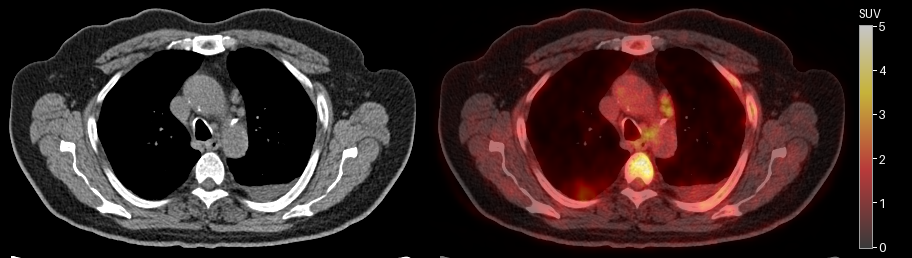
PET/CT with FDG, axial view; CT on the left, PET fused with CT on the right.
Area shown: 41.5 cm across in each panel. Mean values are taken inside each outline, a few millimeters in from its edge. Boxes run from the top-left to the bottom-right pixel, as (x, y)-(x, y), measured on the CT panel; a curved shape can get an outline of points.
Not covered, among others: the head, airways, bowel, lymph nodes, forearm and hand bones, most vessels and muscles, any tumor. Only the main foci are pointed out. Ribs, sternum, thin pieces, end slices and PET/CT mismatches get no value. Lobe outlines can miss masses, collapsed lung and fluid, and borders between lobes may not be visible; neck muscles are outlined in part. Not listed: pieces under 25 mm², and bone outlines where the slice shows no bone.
The slice passes through the chest.
Anatomy and uptake:
- Left lower lobe: (227, 154)-(300, 198); SUVmean 0.9
- Left upper lobe: (229, 50)-(315, 172); SUVmean 0.5
- Right upper lobe: (98, 51)-(200, 198); SUVmean 0.5
- Aorta: (184, 76)-(226, 118) and (223, 123)-(248, 158); SUVmean 1.7
- Left deep back muscles: (212, 199)-(245, 222); SUVmean 0.8
- Right deep back muscles: (170, 197)-(203, 219); SUVmean 0.7
- Left scapula: outline (349, 148) (356, 148) (356, 155) (343, 161) (340, 178) (325, 196) (311, 205) (312, 213) (283, 217) (293, 207) (326, 194) (339, 173) (343, 152)
- Right scapula: outline (62, 141) (73, 143) (75, 165) (89, 185) (108, 201) (124, 208) (129, 217) (97, 208) (101, 199) (75, 171) (72, 154) (60, 148)
- Sternum: (190, 35)-(225, 54)
- Vertebra: (196, 153)-(223, 184) and (192, 188)-(228, 206); SUVmean 3.5
- Right ribs: (98, 74)-(118, 101) and (89, 119)-(97, 152) and outline (107, 173) (111, 173) (122, 187) (138, 199) (147, 202) (166, 201) (157, 206) (138, 206) (118, 192)
- Left ribs: (284, 62)-(311, 87) and (318, 97)-(326, 127) and outline (315, 153) (317, 158) (308, 181) (285, 206) (277, 210) (261, 210) (248, 206) (242, 200) (269, 203) (285, 196) (301, 178)